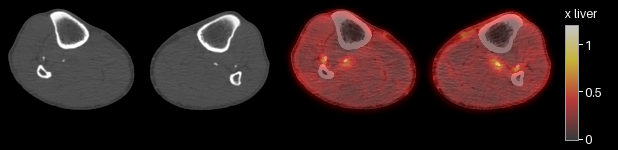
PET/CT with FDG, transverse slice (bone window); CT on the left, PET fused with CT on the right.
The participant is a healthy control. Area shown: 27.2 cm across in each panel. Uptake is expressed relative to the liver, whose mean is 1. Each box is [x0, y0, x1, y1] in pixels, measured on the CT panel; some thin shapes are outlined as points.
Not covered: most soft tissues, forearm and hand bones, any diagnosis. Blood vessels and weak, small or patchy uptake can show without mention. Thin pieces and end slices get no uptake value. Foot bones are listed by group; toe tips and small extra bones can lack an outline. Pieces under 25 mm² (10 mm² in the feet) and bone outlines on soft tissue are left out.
Lower legs.
Anatomy and uptake:
- Left fibula: [229, 71, 241, 85]
- Right fibula: [36, 64, 51, 78]
- Left tibia: [197, 14, 240, 53]; mean uptake 0.1 times the liver's
- Right tibia: [49, 10, 89, 50]; mean uptake 0.1 times the liver's